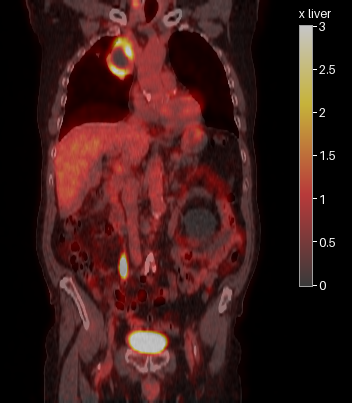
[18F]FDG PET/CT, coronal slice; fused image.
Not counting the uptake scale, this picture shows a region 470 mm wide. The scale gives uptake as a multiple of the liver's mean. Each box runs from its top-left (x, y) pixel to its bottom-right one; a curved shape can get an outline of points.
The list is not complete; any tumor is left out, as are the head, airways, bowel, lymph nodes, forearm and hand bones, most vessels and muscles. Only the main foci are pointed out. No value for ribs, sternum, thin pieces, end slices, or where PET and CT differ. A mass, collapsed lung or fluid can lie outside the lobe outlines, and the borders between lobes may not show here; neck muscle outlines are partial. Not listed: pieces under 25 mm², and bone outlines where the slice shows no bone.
The plane lies in the middle of the trunk.
Anatomy and uptake:
Left adrenal: (169, 172) to (180, 190)
Bladder: (126, 331) to (164, 352); peak above the display maximum of 3 x liver
Right kidney: (95, 200) to (104, 211)
Liver: (55, 122) to (154, 218) and (166, 134) to (169, 136); mean uptake on this slice 1.0 times the whole liver's mean
Lower lobe of the left lung: outline (206, 122) (234, 122) (237, 136) (235, 131) (230, 130) (229, 127) (216, 127) (215, 124) (206, 124)
Lower lobe of the right lung: (59, 97) to (127, 140); about 0.4 x liver
Middle lobe of the right lung: (68, 69) to (131, 108); about 0.3 x liver
Upper lobe of the left lung: (169, 31) to (232, 121); about 0.2 x liver
Upper lobe of the right lung: (75, 37) to (112, 74); about 0.4 x liver
Pancreas: (170, 153) to (197, 165); about 0.4 x liver
Stomach with its contents: (180, 128) to (207, 152); about 0.7 x liver
Left lobe of the thyroid: (153, 3) to (164, 21)
Right lobe of the thyroid: (132, 0) to (144, 21)
Heart muscle: outline (176, 94) (188, 94) (189, 97) (194, 97) (195, 100) (198, 100) (202, 109) (202, 121) (197, 127) (190, 127) (189, 130) (171, 130) (170, 127) (164, 127) (159, 121) (159, 116) (165, 122) (169, 122) (170, 125) (192, 125) (193, 122) (197, 121) (197, 109) (194, 103) (190, 102) (189, 99) (178, 99) (177, 102) (172, 102) (171, 97) (175, 97)
Right atrium: (129, 91) to (156, 124); about 0.7 x liver
Left ventricle: (158, 100) to (196, 124); about 0.8 x liver
Aorta: (137, 44) to (165, 99) and (147, 156) to (165, 218) and (148, 253) to (150, 258); about 0.8 x liver
Left external iliac or femoral artery: (189, 331) to (199, 358)
Left common iliac artery: (150, 266) to (155, 271)
Right common iliac artery: (142, 266) to (149, 274)
Right external iliac artery: (108, 319) to (112, 327)
Left femoral vein: (184, 341) to (192, 365)
Right external iliac or femoral vein: (103, 325) to (114, 368)
IVC: (122, 178) to (141, 261) and (129, 116) to (142, 130); about 0.8 x liver
Portal or splenic vein: (113, 162) to (127, 171) and (107, 150) to (119, 155) and (173, 166) to (178, 168)
Pulmonary artery: (161, 72) to (175, 90); about 0.8 x liver
Right gluteus minimus: (66, 294) to (77, 324)
Left iliopsoas muscle: (200, 297) to (216, 343); about 0.3 x liver
Right iliopsoas muscle: (78, 291) to (105, 361); about 0.4 x liver
Left pubis: (149, 353) to (168, 371); about 0.4 x liver
Left iliac bone: (219, 287) to (231, 311)
Right iliac bone: outline (63, 278) (71, 278) (74, 284) (85, 309) (87, 327) (84, 327) (75, 300) (64, 290) (63, 286) (60, 286) (60, 281); about 0.4 x liver
Right pubis: (125, 350) to (147, 371); about 0.5 x liver
Left clavicle: (163, 9) to (181, 27); about 0.2 x liver
Right clavicle: (110, 9) to (126, 24); about 0.3 x liver
Right ribs: (108, 28) to (119, 33) and (91, 37) to (98, 46) and (78, 50) to (84, 55) and (67, 66) to (72, 71) and (63, 78) to (68, 86) and (61, 97) to (66, 105) and (58, 119) to (62, 127) and (51, 147) to (55, 158) and (49, 175) to (52, 183)
Left ribs: (179, 25) to (191, 30) and (201, 34) to (207, 40) and (214, 47) to (221, 55) and (224, 66) to (229, 74) and (228, 81) to (233, 86) and (232, 97) to (237, 105) and (235, 119) to (240, 127) and (241, 150) to (245, 161) and (243, 181) to (248, 190)
There is a focus of increased uptake in the chest, right of the midline (peak above the display maximum of 3 x liver), at (112, 37) to (134, 58). A focus of increased uptake lies in the chest, right of the midline, next to the upper lobe of the right lung and the middle lobe of the right lung, at (107, 53) to (128, 77); peak above the display maximum of 3 x liver.
There is increased uptake outside the named organs at (119, 256) to (126, 277) (peak above the display maximum of 3 x liver).